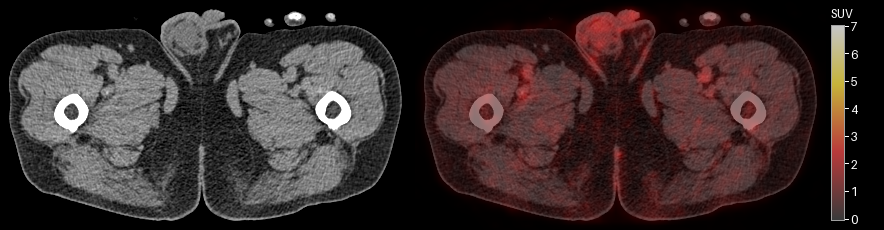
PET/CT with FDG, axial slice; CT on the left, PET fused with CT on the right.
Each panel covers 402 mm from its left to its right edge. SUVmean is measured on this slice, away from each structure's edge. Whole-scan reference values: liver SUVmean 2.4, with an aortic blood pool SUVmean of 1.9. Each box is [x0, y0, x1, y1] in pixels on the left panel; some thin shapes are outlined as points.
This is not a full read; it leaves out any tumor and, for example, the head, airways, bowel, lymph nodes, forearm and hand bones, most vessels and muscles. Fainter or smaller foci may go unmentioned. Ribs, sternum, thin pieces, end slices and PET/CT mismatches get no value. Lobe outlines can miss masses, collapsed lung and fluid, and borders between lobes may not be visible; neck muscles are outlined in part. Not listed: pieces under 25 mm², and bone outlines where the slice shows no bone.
Upper thighs.
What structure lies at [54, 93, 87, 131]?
Right femur, SUVmean about 0.9.
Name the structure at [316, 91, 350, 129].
Left femur, SUVmean about 0.9.
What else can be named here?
Right gluteus maximus: [60, 146, 148, 201]; SUVmean about 0.7
Left gluteus maximus: [258, 143, 345, 199]; SUVmean about 0.7